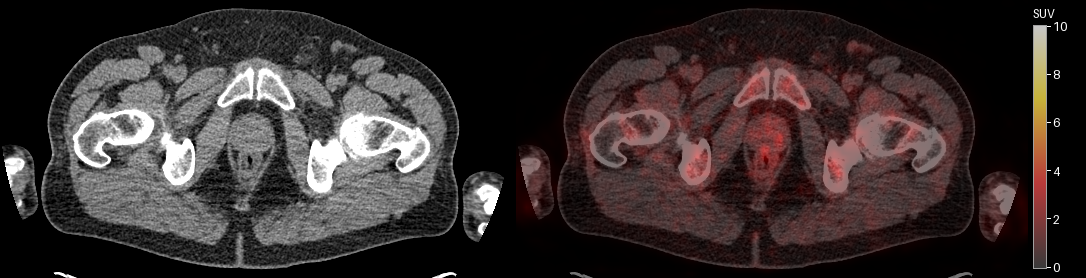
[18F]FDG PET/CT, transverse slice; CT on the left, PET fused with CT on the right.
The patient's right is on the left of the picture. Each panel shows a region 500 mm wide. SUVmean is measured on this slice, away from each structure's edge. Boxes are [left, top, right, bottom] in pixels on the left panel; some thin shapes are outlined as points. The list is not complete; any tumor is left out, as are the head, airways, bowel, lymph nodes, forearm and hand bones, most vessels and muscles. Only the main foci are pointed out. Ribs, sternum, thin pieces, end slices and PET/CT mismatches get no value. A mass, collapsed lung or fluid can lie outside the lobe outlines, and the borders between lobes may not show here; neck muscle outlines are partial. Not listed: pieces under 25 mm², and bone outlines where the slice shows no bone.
Pelvic level.
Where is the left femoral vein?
At [326, 76, 337, 89].
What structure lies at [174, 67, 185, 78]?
Right femoral vein.
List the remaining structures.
Left pubis: [257, 67, 294, 109]; mean SUV 1.9
Left gluteus maximus: [258, 172, 430, 243]; mean SUV 0.7
Right pubis: [217, 69, 253, 106]; mean SUV 1.9
Right femoral artery: [164, 67, 173, 75]
Left iliopsoas muscle: [345, 87, 387, 111]; mean SUV 1.2
Right femur: [73, 108, 154, 167]; mean SUV 0.9
Left ischium: [308, 139, 345, 192]; mean SUV 1.8
Left femoral artery: [337, 75, 347, 84]
Right gluteus maximus: [77, 172, 222, 240]; mean SUV 0.6
Right ischium: [163, 138, 194, 184]; mean SUV 1.9
Right iliopsoas muscle: [124, 81, 162, 101]; mean SUV 0.9
Left femur: [336, 113, 429, 166]; mean SUV 0.8